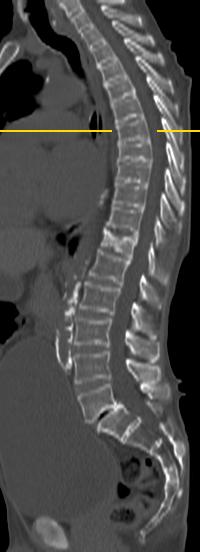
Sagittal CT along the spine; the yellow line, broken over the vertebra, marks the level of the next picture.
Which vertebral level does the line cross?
The line runs through the body of T7.
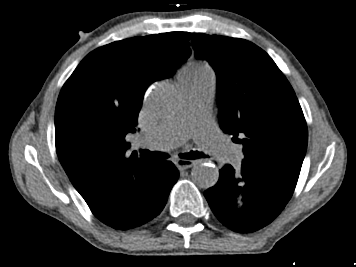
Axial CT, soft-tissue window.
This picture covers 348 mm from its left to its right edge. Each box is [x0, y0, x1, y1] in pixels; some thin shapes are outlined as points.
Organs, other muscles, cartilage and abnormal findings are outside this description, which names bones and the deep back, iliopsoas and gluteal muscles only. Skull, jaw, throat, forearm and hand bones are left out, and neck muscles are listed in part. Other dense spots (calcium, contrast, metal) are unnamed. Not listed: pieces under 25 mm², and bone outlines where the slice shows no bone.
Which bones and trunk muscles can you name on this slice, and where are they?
The part of T6 is at [185, 237, 188, 246]. The T7 vertebra is at [169, 180, 204, 216] and [166, 224, 202, 236]. Left rib 4 at [237, 30, 248, 39]. Left rib 5: [268, 49, 288, 74]. Left rib 6 at [299, 100, 312, 123]. The left rib 7 is at [294, 158, 308, 196]. Right rib 4 at [99, 33, 118, 45]. Right rib 5 at [57, 63, 76, 86]. Right rib 6: [48, 126, 54, 160]. Right rib 7: [71, 190, 91, 220]. Sternum at [155, 15, 197, 31]. Left scapula: outline 332,144 334,152 330,164 306,189 308,181 323,160 327,148. Right scapula: outline 27,146 35,149 37,161 43,174 57,191 68,197 67,202 52,191 40,170 26,159 25,149. Left paraspinal muscles at [192, 232, 222, 248]. Right paraspinal muscles at [146, 232, 181, 248].